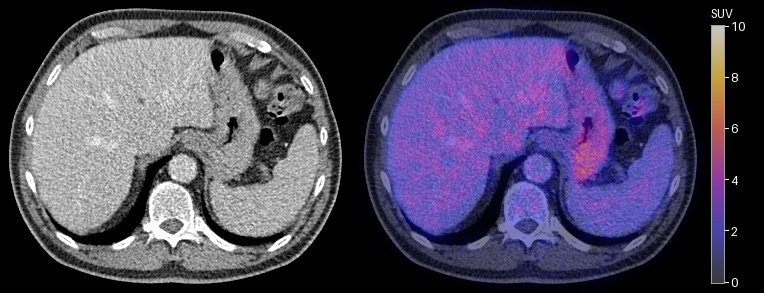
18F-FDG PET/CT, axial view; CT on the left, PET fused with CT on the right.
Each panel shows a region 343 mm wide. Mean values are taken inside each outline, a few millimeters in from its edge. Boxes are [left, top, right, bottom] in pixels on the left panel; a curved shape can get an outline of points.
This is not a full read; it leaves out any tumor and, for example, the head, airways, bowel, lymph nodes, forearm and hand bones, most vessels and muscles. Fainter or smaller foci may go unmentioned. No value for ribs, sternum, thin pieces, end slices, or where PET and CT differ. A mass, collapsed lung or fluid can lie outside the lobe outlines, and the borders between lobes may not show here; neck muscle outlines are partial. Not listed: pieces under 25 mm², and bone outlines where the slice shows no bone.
Lower chest and upper abdomen.
The liver is at [32, 37, 214, 231], SUVmean about 2.9. The left lower lobe is at outline 205,214 212,223 227,234 248,238 249,240 258,240 258,242 236,243 219,236 210,225. Right lower lobe at outline 167,157 155,169 144,200 143,214 126,236 106,243 76,239 106,232 128,217 144,191 150,169. Spleen, [210, 124, 318, 236], SUVmean about 2.3, below the liver. The stomach is at [187, 44, 260, 180], SUVmean about 3.4; in or next to it: peak SUV 5.3 in this picture. Aorta, [169, 153, 197, 182], SUVmean about 2.1, below the liver. Inferior vena cava, [129, 138, 154, 154], SUVmean about 2.8, similar to the liver. The left deep back muscles are at [178, 243, 240, 268], SUVmean about 0.8. Right deep back muscles, [104, 243, 168, 266], SUVmean about 0.7. Vertebra, [149, 183, 201, 246], SUVmean about 2.2. The right ribs are at [48, 66, 60, 83] and [27, 117, 32, 132] and [25, 170, 34, 191] and [56, 232, 75, 246] and [112, 237, 133, 248]. Left ribs at [301, 77, 312, 92] and [321, 127, 326, 142] and [316, 175, 323, 194] and outline 197,217 211,232 225,243 232,244 235,248 222,248 206,233 197,229 195,224 and [269, 235, 291, 249].